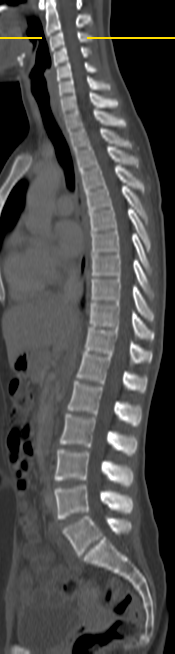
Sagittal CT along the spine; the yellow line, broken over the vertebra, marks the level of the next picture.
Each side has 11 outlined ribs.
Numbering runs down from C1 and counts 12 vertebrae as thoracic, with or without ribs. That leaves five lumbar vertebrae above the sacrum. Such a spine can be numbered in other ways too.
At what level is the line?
The slice is at C3.
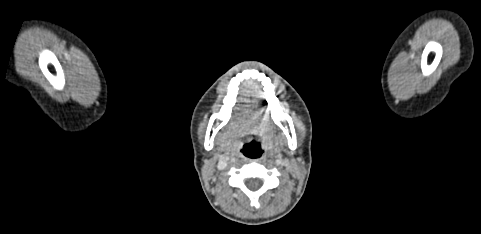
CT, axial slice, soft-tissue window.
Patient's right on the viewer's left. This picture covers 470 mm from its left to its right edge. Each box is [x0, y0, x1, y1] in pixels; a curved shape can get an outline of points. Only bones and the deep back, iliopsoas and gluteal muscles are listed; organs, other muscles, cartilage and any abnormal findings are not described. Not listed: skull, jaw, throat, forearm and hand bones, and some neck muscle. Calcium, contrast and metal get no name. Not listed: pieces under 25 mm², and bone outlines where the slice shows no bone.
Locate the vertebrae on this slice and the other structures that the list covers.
Labeled structures:
- C3 vertebra: [229, 163, 279, 207]
- Left humerus: [421, 41, 441, 76]
- Right humerus: [39, 50, 64, 89]